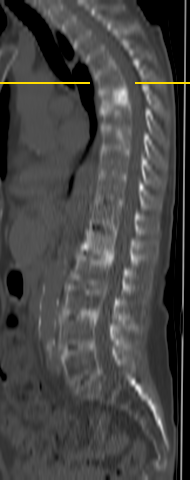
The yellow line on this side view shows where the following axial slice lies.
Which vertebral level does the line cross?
The line crosses the T6 vertebral body.
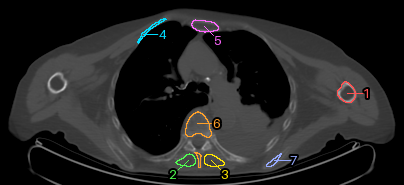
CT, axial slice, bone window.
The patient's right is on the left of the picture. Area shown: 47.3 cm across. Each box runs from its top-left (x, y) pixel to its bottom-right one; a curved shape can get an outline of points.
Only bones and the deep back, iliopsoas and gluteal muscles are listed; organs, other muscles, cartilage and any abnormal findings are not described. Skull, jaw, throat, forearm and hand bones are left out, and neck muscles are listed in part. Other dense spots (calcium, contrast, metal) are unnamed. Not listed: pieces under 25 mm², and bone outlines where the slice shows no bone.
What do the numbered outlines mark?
1: left humerus
2: right paraspinal muscles
3: left paraspinal muscles
4: right rib 2
5: sternum
6: T6
7: left scapula
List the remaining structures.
Part of T7: (184, 141) to (195, 151) and (201, 141) to (211, 150) and (175, 154) to (183, 159)
Left rib 2: (246, 27) to (269, 46)
Left rib 3: (289, 78) to (295, 92)
Left rib 4: (289, 101) to (295, 112)
Left rib 5: (283, 119) to (289, 129)
Left rib 6: (265, 137) to (277, 151)
Left rib 7: outline (213, 136) (228, 152) (235, 156) (245, 158) (246, 160) (235, 161) (227, 159) (213, 144) (211, 140)
Right rib 3: (112, 73) to (117, 88)
Right rib 4: (108, 98) to (113, 110)
Right rib 5: (113, 117) to (119, 128)
Right rib 6: (123, 135) to (132, 148)
Right rib 7: (155, 135) to (186, 161)
Right humerus: (48, 71) to (67, 93)
Right scapula: (108, 139) to (131, 167)